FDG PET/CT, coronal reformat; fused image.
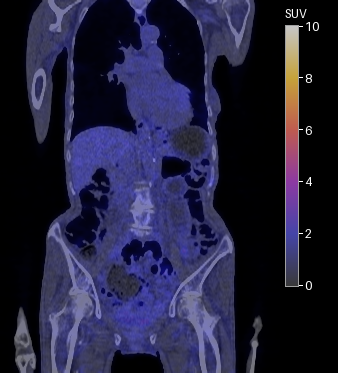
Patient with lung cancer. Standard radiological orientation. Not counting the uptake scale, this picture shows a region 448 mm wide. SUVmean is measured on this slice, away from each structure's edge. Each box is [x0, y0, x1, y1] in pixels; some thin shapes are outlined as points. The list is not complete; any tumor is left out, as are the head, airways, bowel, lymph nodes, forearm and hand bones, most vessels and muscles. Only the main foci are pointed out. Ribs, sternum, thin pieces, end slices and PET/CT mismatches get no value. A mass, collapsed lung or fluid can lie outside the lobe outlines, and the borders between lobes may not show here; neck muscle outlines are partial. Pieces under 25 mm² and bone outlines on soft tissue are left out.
The plane lies in the middle of the trunk.
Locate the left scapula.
At [205, 0, 221, 3].
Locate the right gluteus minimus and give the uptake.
At [53, 255, 70, 305]; SUVmean about 0.8.
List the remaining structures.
Left atrium: [130, 73, 164, 111]; SUVmean about 1.4
Myocardium: outline 167,82 182,84 185,86 189,96 190,119 180,125 160,125 153,121 151,117 154,112 161,120 171,122 172,120 179,120 185,113 181,90 178,87 166,85; SUVmean about 1.5
Left iliopsoas: outline 171,246 176,247 184,264 198,261 212,249 213,252 195,271 179,282 172,265; SUVmean about 0.8
Left femur: [177, 296, 219, 372]; SUVmean about 1.0
Right inferior pubic (ischiopubic) ramus: [114, 334, 120, 344]
Left ilium and acetabulum: outline 224,236 227,236 231,244 231,252 221,256 211,266 202,281 200,287 201,295 198,297 186,297 174,306 173,316 169,316 172,296 179,288 179,285 212,256; SUVmean about 1.1
Right femur: [50, 294, 92, 372]; SUVmean about 1.0
Left upper lobe: [147, 0, 206, 128]; SUVmean about 0.4
Urinary bladder: [116, 317, 143, 323]; peak SUV 2.5 in this picture
Right iliopsoas: outline 122,195 124,195 124,220 115,238 115,245 100,271 92,276 76,260 70,246 83,257 88,259 94,257 109,223 116,218 116,204; SUVmean about 0.9
Pulmonary artery: [123, 47, 162, 70]; SUVmean about 1.5
Stomach: [155, 126, 208, 160]; SUVmean about 0.7
Liver: [71, 126, 131, 190]; SUVmean about 1.8
Right humerus: [31, 69, 45, 108]; SUVmean about 0.9
Right gluteus medius: [42, 242, 60, 308]; SUVmean about 0.6
Right middle lobe: [73, 66, 124, 121]; SUVmean about 0.3
Vertebrae (parts of four levels): [130, 0, 145, 10] and [132, 187, 151, 207] and [130, 208, 151, 228] and [131, 229, 147, 233]; SUVmean about 1.4
Left gluteus medius: [218, 259, 230, 301]; SUVmean about 0.6
Right scapula: outline 48,0 53,0 58,7 66,7 80,0 75,5 70,6 62,15 60,31 51,31 50,29 50,24 56,21 56,15; SUVmean about 0.8
Right atrium: [128, 99, 136, 111]
Right ribs: [78, 9, 87, 21] and [72, 37, 74, 48] and [70, 62, 73, 70] and [71, 82, 73, 91] and [70, 97, 73, 104] and [69, 111, 73, 121] and [67, 129, 70, 140] and [66, 150, 69, 160] and [69, 182, 74, 194]
Right ilium and acetabulum: outline 53,223 57,223 63,243 92,279 100,311 99,318 95,316 95,306 90,305 87,299 73,297 69,293 72,288 69,264 60,244 51,235 48,237 48,231; SUVmean about 1.1
Left ventricle: [155, 86, 184, 121]; SUVmean about 1.5
Right upper lobe: [74, 0, 132, 70]; SUVmean about 0.3
Right iliac artery: [113, 242, 122, 252] and [104, 268, 106, 275]
Inferior vena cava: [122, 139, 133, 177] and [130, 109, 140, 123]; SUVmean about 1.5
Aorta: [139, 129, 155, 179] and [142, 26, 159, 42]; SUVmean about 1.5
Right iliac vein: [121, 231, 129, 241] and [98, 274, 103, 280]
Left inferior pubic (ischiopubic) ramus: [149, 334, 155, 344]
Left iliac vein: [144, 234, 152, 239]
Left gluteus minimus: [205, 264, 218, 305]; SUVmean about 0.9
Left ribs: [177, 0, 187, 8] and [197, 21, 201, 35] and [204, 54, 206, 63] and [204, 75, 206, 83] and [205, 94, 206, 102] and [207, 107, 211, 115] and [207, 122, 211, 134] and [212, 146, 214, 160] and [210, 167, 213, 179]
Right lower lobe: [71, 105, 135, 138]; SUVmean about 0.3
Left humerus: [221, 0, 249, 48]; SUVmean about 0.9